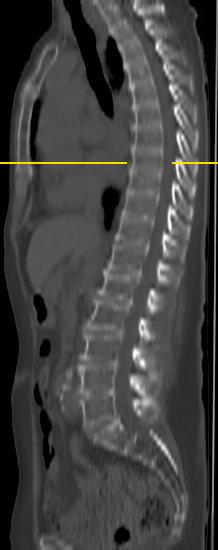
Sagittal CT along the spine; the yellow line, broken over the vertebra, marks the level of the next picture.
Level: T8.
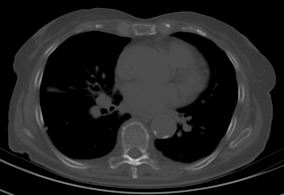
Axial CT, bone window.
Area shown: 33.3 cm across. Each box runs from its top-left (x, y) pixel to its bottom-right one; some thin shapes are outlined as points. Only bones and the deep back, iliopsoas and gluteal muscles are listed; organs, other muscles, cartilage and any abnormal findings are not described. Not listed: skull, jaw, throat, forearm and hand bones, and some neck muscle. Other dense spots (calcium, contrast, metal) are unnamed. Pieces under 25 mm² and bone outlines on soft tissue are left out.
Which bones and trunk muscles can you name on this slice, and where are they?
[{"structure": "part of T7", "location": "(132, 165) to (136, 177)"}, {"structure": "T8 vertebra", "location": "(109, 122) to (158, 169)"}, {"structure": "left 5th rib", "location": "(228, 53) to (238, 70)"}, {"structure": "left 6th rib", "location": "(238, 85) to (243, 103)"}, {"structure": "left 7th rib", "location": "(226, 118) to (235, 138)"}, {"structure": "left 8th rib", "location": "(184, 152) to (216, 169)"}, {"structure": "right 5th rib", "location": "(44, 44) to (56, 57)"}, {"structure": "right 6th rib", "location": "(34, 71) to (42, 88)"}, {"structure": "right 7th rib", "location": "(36, 107) to (43, 129)"}, {"structure": "right 8th rib", "location": "(57, 154) to (89, 168)"}, {"structure": "sternum", "location": "(130, 24) to (156, 34)"}, {"structure": "left scapula", "location": "(230, 128) to (251, 147)"}, {"structure": "left deep back muscles", "location": "(138, 166) to (171, 177)"}, {"structure": "right deep back muscles", "location": "(100, 165) to (130, 176)"}]